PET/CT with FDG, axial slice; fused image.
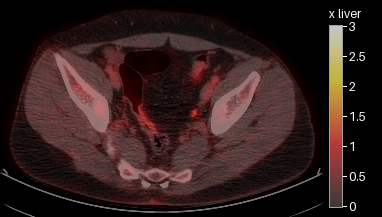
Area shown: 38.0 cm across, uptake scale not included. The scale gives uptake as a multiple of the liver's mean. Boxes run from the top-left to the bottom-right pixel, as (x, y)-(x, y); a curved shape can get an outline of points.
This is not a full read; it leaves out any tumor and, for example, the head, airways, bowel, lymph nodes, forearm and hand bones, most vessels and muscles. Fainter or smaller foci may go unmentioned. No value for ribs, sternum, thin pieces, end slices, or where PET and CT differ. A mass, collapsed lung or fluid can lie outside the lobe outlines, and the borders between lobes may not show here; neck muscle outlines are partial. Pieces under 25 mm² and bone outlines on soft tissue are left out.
Pelvic level.
[{"structure": "left external iliac artery", "location": "(211, 76)-(217, 83)"}, {"structure": "right external iliac artery", "location": "(106, 67)-(111, 73)"}, {"structure": "left external iliac vein", "location": "(200, 83)-(212, 101)"}, {"structure": "right external iliac vein", "location": "(110, 73)-(120, 89)"}, {"structure": "left gluteus maximus", "location": "(190, 141)-(277, 189)", "uptake": "mean uptake 0.2 times the liver's"}, {"structure": "right gluteus maximus", "location": "outline (42, 132) (64, 134) (94, 148) (112, 163) (119, 178) (118, 182) (107, 183) (79, 167) (62, 150) (49, 143)", "uptake": "mean uptake 0.3 times the liver's"}, {"structure": "left gluteus medius", "location": "(222, 76)-(291, 145)", "uptake": "mean uptake 0.2 times the liver's"}, {"structure": "right gluteus medius", "location": "(26, 68)-(72, 133)", "uptake": "mean uptake 0.3 times the liver's"}, {"structure": "left gluteus minimus", "location": "outline (267, 76) (273, 78) (265, 105) (246, 126) (237, 128) (237, 124) (253, 103) (261, 81)", "uptake": "mean uptake 0.2 times the liver's"}, {"structure": "right gluteus minimus", "location": "outline (48, 60) (54, 64) (65, 91) (82, 111) (87, 123) (65, 112) (56, 102) (46, 75)", "uptake": "mean uptake 0.3 times the liver's"}, {"structure": "left iliopsoas", "location": "(212, 58)-(259, 98)", "uptake": "mean uptake 0.2 times the liver's"}, {"structure": "right iliopsoas", "location": "(65, 54)-(110, 96)", "uptake": "mean uptake 0.3 times the liver's"}, {"structure": "left ilium", "location": "(211, 72)-(259, 134)", "uptake": "mean uptake 0.4 times the liver's"}, {"structure": "right ilium", "location": "outline (55, 54) (105, 99) (108, 109) (105, 131) (96, 129) (70, 96)", "uptake": "mean uptake 0.5 times the liver's"}, {"structure": "sacrum", "location": "(119, 161)-(191, 186)", "uptake": "mean uptake 0.4 times the liver's"}]